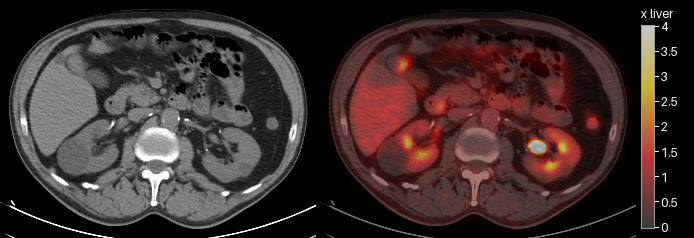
PET/CT with FDG, axial slice; left: CT; right: fused PET/CT.
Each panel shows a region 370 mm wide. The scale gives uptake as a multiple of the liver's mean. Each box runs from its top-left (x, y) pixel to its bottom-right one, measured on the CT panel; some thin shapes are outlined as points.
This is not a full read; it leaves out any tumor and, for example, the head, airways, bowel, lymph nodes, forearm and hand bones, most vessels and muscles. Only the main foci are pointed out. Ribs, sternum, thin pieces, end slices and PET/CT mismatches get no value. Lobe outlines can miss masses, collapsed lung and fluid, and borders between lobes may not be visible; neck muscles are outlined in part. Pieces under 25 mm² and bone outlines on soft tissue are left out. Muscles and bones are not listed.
Abdominal level.
[{"structure": "gallbladder", "location": "(67, 55) to (107, 86)"}, {"structure": "left kidney", "location": "(202, 128) to (259, 181)", "uptake": "about 1.4 x liver"}, {"structure": "right kidney", "location": "(58, 119) to (117, 173)", "uptake": "about 0.9 x liver"}, {"structure": "liver", "location": "(29, 45) to (98, 155)", "uptake": "here 1.1 times the whole liver's mean"}, {"structure": "pancreas", "location": "(125, 82) to (158, 105)", "uptake": "about 0.8 x liver"}, {"structure": "aorta", "location": "(161, 109) to (179, 127)", "uptake": "about 0.8 x liver"}, {"structure": "IVC", "location": "(127, 107) to (147, 121)"}]
Increased uptake in or close to the left kidney lies at (208, 140) to (226, 154), (224, 161) to (236, 170) and (238, 141) to (247, 152); brightest of these: peak above the display maximum of 4 x liver. On PET there is increased uptake at (84, 136) to (91, 147) and (95, 150) to (108, 158), in or next to the right kidney (highest among them: up to 2.9 x liver).
There is a focus of increased uptake at the edge of the gallbladder (up to 2.5 x liver), at (81, 60) to (86, 68).